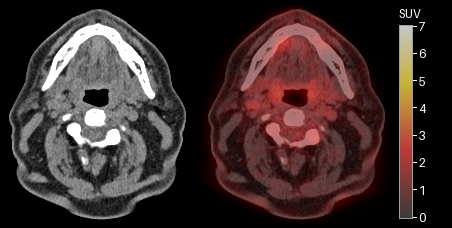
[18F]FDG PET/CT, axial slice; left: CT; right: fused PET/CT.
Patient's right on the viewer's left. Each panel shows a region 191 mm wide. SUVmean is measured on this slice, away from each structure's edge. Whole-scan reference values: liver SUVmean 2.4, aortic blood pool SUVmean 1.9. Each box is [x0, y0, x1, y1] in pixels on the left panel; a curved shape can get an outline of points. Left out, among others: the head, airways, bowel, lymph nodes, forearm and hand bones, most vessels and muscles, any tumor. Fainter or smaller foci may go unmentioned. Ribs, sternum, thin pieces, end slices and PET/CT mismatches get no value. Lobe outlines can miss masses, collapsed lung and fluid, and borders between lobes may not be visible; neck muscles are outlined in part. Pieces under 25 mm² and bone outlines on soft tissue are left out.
Level of the upper cervical spine.
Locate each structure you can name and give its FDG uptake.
Cervical vertebrae (parts of two levels): [85, 109, 104, 125] and [64, 114, 70, 119] and [67, 123, 79, 133] and [107, 129, 119, 143] and [70, 131, 84, 145] and [99, 137, 113, 147]